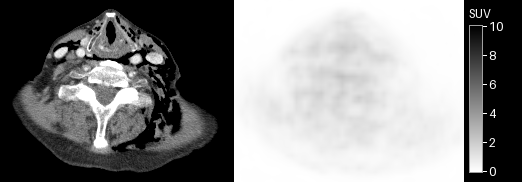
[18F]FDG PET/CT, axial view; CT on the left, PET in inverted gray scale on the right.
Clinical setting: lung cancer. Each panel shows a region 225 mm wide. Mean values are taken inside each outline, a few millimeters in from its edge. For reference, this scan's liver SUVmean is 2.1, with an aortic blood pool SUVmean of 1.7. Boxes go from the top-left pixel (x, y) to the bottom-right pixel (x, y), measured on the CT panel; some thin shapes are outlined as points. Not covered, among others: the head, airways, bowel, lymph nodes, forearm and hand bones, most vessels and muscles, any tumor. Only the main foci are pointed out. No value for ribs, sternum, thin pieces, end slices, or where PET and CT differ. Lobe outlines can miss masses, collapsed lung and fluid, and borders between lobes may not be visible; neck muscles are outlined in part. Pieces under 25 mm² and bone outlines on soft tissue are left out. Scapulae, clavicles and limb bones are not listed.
The slice passes through the lower neck.
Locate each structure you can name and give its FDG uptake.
On this slice:
- Left deep back muscles (part): (109, 113) to (137, 140); SUVmean 1.2
- Right deep back muscles (part): (63, 104) to (91, 138); SUVmean 1.1
- Vertebrae (parts of three levels): (101, 61) to (120, 69) and (70, 67) to (128, 86) and (126, 79) to (145, 93) and outline (78, 84) (91, 88) (96, 101) (104, 107) (123, 90) (146, 94) (149, 101) (141, 106) (129, 103) (128, 98) (120, 99) (122, 103) (117, 105) (105, 124) (104, 150) (93, 144) (97, 138) (98, 119) (89, 101) (82, 98) (63, 100) (58, 95) (63, 85) and (120, 98) to (128, 103); SUVmean 1.8